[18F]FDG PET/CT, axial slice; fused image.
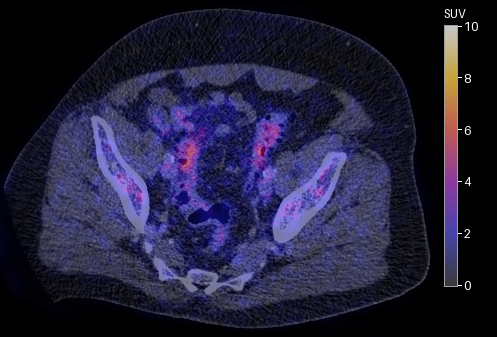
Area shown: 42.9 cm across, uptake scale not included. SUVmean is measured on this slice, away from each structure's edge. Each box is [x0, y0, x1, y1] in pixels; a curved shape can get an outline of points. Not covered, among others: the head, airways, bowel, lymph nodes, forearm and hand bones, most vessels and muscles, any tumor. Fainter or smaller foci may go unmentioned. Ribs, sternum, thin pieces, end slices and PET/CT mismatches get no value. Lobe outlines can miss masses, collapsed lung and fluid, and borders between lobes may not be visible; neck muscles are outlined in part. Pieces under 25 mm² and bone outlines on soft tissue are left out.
Pelvic level.
Left iliac artery at [263, 165, 274, 178]. Right iliac artery: [163, 151, 173, 161]. Left iliac vein at [258, 178, 271, 195]. Right iliac vein at [161, 162, 176, 178]. Left gluteus maximus, [241, 242, 384, 304], SUVmean about 0.7. Right gluteus maximus [41, 208, 157, 292]: SUVmean about 0.6. Left gluteus medius [294, 165, 387, 254]: SUVmean about 0.8. Right gluteus medius [47, 128, 122, 232]: SUVmean about 0.8. Left gluteus minimus outline 351,161 365,162 368,169 350,201 327,220 309,226 315,214 334,197 341,174: SUVmean about 1.0. Right gluteus minimus outline 80,121 85,121 90,128 94,160 116,191 117,207 98,192 78,166 74,128: SUVmean about 1.0. Left iliopsoas, [274, 133, 340, 192], SUVmean about 1.2. The right iliopsoas is at [103, 110, 162, 175], SUVmean about 1.1. Left ilium [274, 153, 345, 241]: SUVmean about 2.1. Right ilium [92, 116, 148, 232] and [144, 242, 150, 249]: SUVmean about 2.1. Sacrum, outline 155,258 180,278 191,270 216,273 218,282 230,281 246,273 251,275 240,289 221,284 208,294 203,283 197,283 196,289 189,290 179,278 161,280, SUVmean about 1.0.
Further areas of uptake in the abdomen or pelvis: [182, 143, 195, 170] and [268, 127, 277, 134]; highest among them: peak SUV 5.4 in this picture.